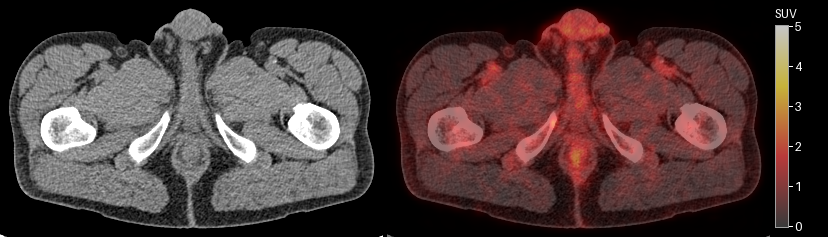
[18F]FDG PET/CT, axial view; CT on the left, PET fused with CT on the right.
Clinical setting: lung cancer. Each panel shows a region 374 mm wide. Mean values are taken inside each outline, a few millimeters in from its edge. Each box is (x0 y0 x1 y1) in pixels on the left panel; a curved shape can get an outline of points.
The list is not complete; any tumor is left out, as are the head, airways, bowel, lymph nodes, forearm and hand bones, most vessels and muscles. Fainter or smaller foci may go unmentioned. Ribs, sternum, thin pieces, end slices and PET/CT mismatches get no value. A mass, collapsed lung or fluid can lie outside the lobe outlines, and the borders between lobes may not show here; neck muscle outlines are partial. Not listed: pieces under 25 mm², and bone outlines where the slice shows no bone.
Pelvis.
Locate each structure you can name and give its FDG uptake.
[{"structure": "left gluteus maximus", "location": "(214 154 353 210)", "uptake": "SUVmean 0.5"}, {"structure": "right gluteus maximus", "location": "(34 157 164 210)", "uptake": "SUVmean 0.5"}, {"structure": "left iliopsoas", "location": "(287 87 301 103)"}, {"structure": "left inferior pubic (ischiopubic) ramus and ischium", "location": "outline 216,114 234,134 252,141 255,146 252,160 247,162 231,151 217,128", "uptake": "SUVmean 1.2"}, {"structure": "right inferior pubic (ischiopubic) ramus and ischium", "location": "outline 165,112 169,120 161,139 152,153 137,162 130,154 131,143 153,129", "uptake": "SUVmean 1.3"}, {"structure": "left femur", "location": "(288 103 339 150)", "uptake": "SUVmean 1.0"}, {"structure": "right femur", "location": "(40 106 94 151)", "uptake": "SUVmean 1.0"}]